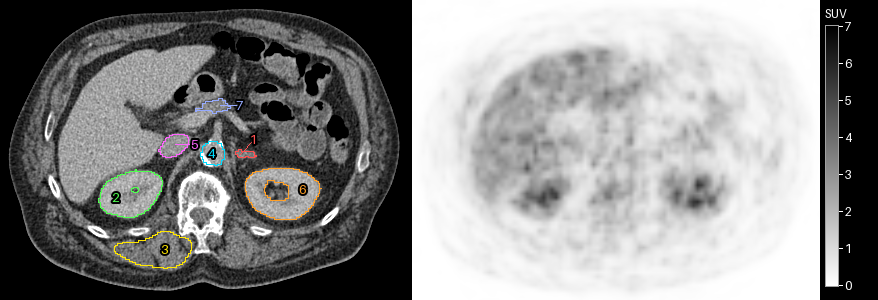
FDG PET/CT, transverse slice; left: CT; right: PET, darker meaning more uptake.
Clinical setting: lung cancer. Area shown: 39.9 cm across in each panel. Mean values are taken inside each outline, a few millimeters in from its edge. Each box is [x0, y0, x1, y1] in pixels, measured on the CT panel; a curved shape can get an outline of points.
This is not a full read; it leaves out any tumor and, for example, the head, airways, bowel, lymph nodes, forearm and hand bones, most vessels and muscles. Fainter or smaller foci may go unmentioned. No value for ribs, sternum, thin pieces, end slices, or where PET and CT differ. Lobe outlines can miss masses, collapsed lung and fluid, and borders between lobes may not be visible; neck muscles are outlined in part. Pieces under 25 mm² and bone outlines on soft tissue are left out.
Abdominal level.
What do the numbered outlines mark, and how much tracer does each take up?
1: left adrenal gland
2: right kidney, SUVmean about 3.0, above the liver
3: right deep back muscles, SUVmean about 0.8
4: aorta, SUVmean about 1.9, below the liver
5: inferior vena cava, SUVmean about 1.6, below the liver
6: left kidney, SUVmean about 2.6, similar to the liver
7: pancreas
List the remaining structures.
Liver: [58, 44, 214, 202]; SUVmean about 2.5
Stomach: [185, 72, 222, 100]; SUVmean about 2.4; in or next to it: peak SUV 4.0 in this picture
Portal and splenic vein: [177, 111, 213, 128] and [223, 111, 247, 131]; SUVmean about 1.6, below the liver
Left deep back muscles: [211, 228, 287, 265]; SUVmean about 0.7
Right psoas: [166, 198, 171, 207]
Vertebrae (parts of two levels): [177, 172, 228, 234] and outline 211,223 216,231 208,231 205,235 204,244 208,251 195,253 195,248 198,245 197,235 193,231 186,231 186,228 188,225 196,225 201,231; SUVmean about 2.2
Right ribs: [45, 112, 53, 137] and [49, 175, 59, 196] and [86, 225, 107, 237] and [128, 228, 147, 234]
Left ribs: [359, 141, 370, 170] and [322, 208, 338, 224] and [252, 226, 271, 234]
On PET there is increased uptake at [262, 191, 268, 200], [276, 196, 291, 207] and [283, 179, 292, 190], in or next to the left kidney (brightest of these: peak SUV 5.6 in this picture). Increased uptake in or close to the right kidney lies at [114, 187, 146, 205]; peak SUV 5.4 in this picture.